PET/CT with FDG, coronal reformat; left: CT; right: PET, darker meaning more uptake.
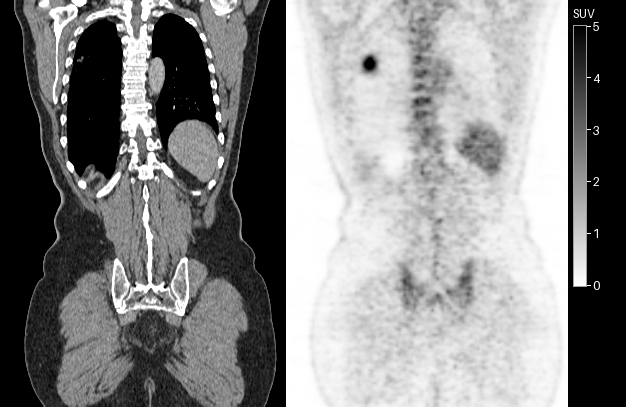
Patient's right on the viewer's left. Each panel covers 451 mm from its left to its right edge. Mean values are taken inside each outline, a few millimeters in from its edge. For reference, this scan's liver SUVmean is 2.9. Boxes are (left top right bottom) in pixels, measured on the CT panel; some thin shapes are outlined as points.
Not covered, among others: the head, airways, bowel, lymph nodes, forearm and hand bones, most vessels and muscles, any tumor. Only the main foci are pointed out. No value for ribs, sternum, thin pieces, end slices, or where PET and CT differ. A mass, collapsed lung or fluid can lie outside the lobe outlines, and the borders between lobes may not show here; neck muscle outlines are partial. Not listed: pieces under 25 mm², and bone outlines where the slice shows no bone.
The plane lies in the back part of the trunk.
On this slice:
Lower lobe of the left lung: (152 53 217 147); mean SUV 0.8, well below the liver
Lower lobe of the right lung: (67 62 120 175); mean SUV 0.6, well below the liver
Upper lobe of the left lung: (153 15 203 57); mean SUV 0.6, well below the liver
Upper lobe of the right lung: (72 21 121 72); mean SUV 0.7, well below the liver
Spleen: (168 120 218 181); mean SUV 2.3, below the liver
Aorta: (148 58 164 93); mean SUV 2.1, below the liver
Left paraspinal muscles: (149 176 188 282); mean SUV 1.1
Right paraspinal muscles: (100 174 145 282); mean SUV 1.0
Left gluteus maximus: (171 278 243 406); mean SUV 0.7
Right gluteus maximus: (63 272 128 404); mean SUV 0.8
Left gluteus medius: (189 259 207 286); mean SUV 1.0
Left iliac bone: (171 257 188 312); mean SUV 2.6
Right iliac bone: (112 259 128 307); mean SUV 2.5
Sacrum: (119 274 180 314); mean SUV 2.0
Right clavicle: (71 0 84 7)
Left humerus: (210 0 236 16); mean SUV 0.8
Right humerus: (39 0 48 8)
Right scapula: outline 70,2 75,4 77,10 75,16 64,24 59,34 56,47 57,76 54,88 56,102 54,102 52,88 56,78 56,38 54,21 49,11 57,6 66,6; mean SUV 1.1
Vertebrae (parts of 17 levels): (112 0 118 3) and (124 0 131 10) and (142 0 160 8) and (114 8 130 22) and (142 9 149 20) and (125 23 131 33) and (140 24 146 38) and (126 38 147 52) and (126 53 146 65) and (124 68 145 80) and (123 81 144 93) and (124 94 147 108) and (125 109 150 123) and (128 124 135 136) and (140 124 150 136) and (128 139 137 162) and (146 139 153 151) and (139 154 160 179) and (128 158 136 172) and (154 176 158 183) and (130 178 134 183) and (142 186 148 200) and (142 204 148 220) and (143 221 151 237) and (147 238 151 254) and (146 255 151 269); mean SUV 2.6
Right ribs: outline 109,8 111,9 111,14 97,16 96,18 87,20 86,22 86,19 92,13 95,13 96,11 103,11 104,9 and (117 24 123 31) and (75 26 82 35) and (121 36 126 44) and (68 41 75 50) and (123 49 125 55) and (65 58 71 67) and (63 75 67 85) and (62 94 66 102) and (122 105 124 112) and (60 114 66 125) and (121 120 125 130) and (60 137 66 147) and (120 144 126 153) and (67 161 73 172) and outline 117,173 119,173 119,175 115,180 113,187 110,188 105,194 97,196 98,191 104,188 and (79 180 85 188)
Left ribs: (161 0 171 7) and (153 11 161 16) and (185 19 195 25) and (148 24 152 31) and (200 34 205 40) and (147 36 150 44) and (206 49 210 57) and (208 64 213 72) and (210 81 216 87) and (213 96 218 104) and (215 113 219 121) and (151 120 154 127) and (218 133 222 143) and (154 139 160 147) and (218 158 222 168) and (161 163 172 177) and (208 180 214 188) and (190 191 199 194)
A focus of increased uptake lies in the right lung field, in or next to the upper lobe of the right lung, at (78 56 88 70); peak above the display maximum of SUV 5.